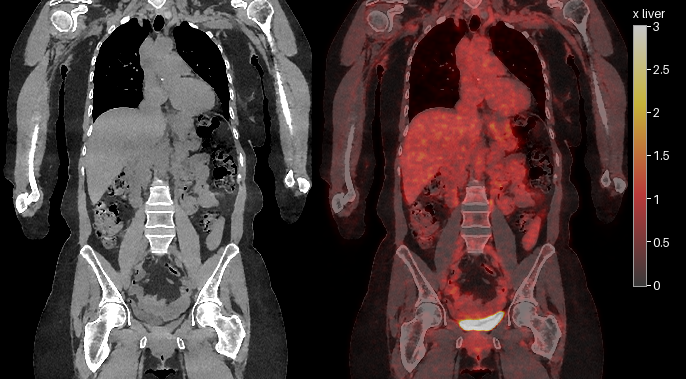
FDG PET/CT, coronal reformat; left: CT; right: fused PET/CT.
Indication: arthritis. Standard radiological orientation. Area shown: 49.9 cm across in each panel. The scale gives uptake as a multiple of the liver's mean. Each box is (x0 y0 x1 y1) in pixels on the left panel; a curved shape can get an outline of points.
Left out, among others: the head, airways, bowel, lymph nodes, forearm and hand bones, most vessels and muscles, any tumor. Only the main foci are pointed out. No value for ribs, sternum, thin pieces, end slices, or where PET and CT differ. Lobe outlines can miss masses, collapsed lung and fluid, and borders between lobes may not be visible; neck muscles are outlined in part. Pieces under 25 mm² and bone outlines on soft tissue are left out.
The plane lies in the middle of the trunk.
The urinary bladder is at (173 321 179 325). Liver, (85 106 165 203), here 1.0 times the whole liver's mean. Right lower lobe: (91 98 140 119). The right middle lobe is at (93 75 142 99), mean uptake 0.2 times the liver's. Left upper lobe (174 21 229 118): mean uptake 0.2 times the liver's. Right upper lobe (93 18 148 83): mean uptake 0.2 times the liver's. Pancreas, (175 143 188 158), mean uptake 0.8 times the liver's. Stomach (170 116 200 149): mean uptake 1.0 times the liver's. The left thyroid lobe is at (165 10 170 18). Myocardium, outline 181,78 199,78 206,81 213,91 213,107 199,114 190,114 173,107 169,99 169,93 177,104 191,110 204,108 209,102 209,95 203,84 196,80 183,82, mean uptake 0.7 times the liver's. Right atrium (144 76 167 103): mean uptake 0.9 times the liver's. Left ventricle, (169 79 208 109), mean uptake 0.9 times the liver's. Aorta, (152 40 174 82) and (158 143 168 175), mean uptake 0.9 times the liver's. The right iliac artery is at (134 259 140 269). The left iliac vein is at (168 244 180 257). The left external iliac vein is at (188 276 194 288). The right iliac vein is at (138 238 147 258). The right external iliac vein is at (124 279 129 289). Inferior vena cava, (138 148 151 187) and (140 98 160 115), mean uptake 0.9 times the liver's. Pulmonary artery, (167 54 187 73), mean uptake 0.9 times the liver's. Left gluteus medius, (229 255 246 310), mean uptake 0.2 times the liver's. Right gluteus medius, (70 258 88 324), mean uptake 0.2 times the liver's. Left gluteus minimus, (219 265 231 313), mean uptake 0.2 times the liver's. Right gluteus minimus, (85 264 98 318), mean uptake 0.2 times the liver's. Left iliopsoas outline 177,209 182,210 194,231 196,243 198,244 200,265 203,265 216,251 223,249 217,265 201,287 197,287 183,264 174,217: mean uptake 0.2 times the liver's. Right iliopsoas outline 139,208 142,209 143,223 137,260 123,287 118,289 100,264 96,253 100,254 113,269 119,268 119,251 122,238 134,217 136,209: mean uptake 0.2 times the liver's. Left ilium and acetabulum, outline 230,243 237,245 237,253 224,266 217,285 216,295 221,303 218,305 203,304 197,311 197,320 193,325 192,309 196,303 197,296 220,262 225,246, mean uptake 0.3 times the liver's. The left inferior pubic (ischiopubic) ramus is at (175 336 183 348). Right ilium and acetabulum outline 84,244 88,244 92,248 107,277 120,294 128,310 129,323 124,318 121,310 114,305 102,307 99,304 102,298 101,285 93,266 79,253: mean uptake 0.3 times the liver's. Right inferior pubic (ischiopubic) ramus at (140 336 145 347). Right clavicle at (69 0 90 3). Left femur, (196 301 244 358), mean uptake 0.2 times the liver's. Right femur (84 303 125 370): mean uptake 0.2 times the liver's. The left humerus is at (247 0 272 40) and outline 276,70 281,80 289,110 291,134 285,119 285,113 283,112 and (285 169 294 185), mean uptake 0.1 times the liver's. Right humerus (27 118 38 203) and (51 8 72 30): mean uptake 0.2 times the liver's. Left scapula: (231 0 247 8). Right scapula (69 3 86 29) and (49 0 61 5): mean uptake 0.4 times the liver's. Vertebrae (parts of four levels), (147 0 165 7) and (146 186 172 203) and (145 210 173 227) and (146 234 173 252), mean uptake 0.5 times the liver's. Right ribs at (120 18 128 23) and (108 25 114 33) and (96 43 101 49) and (92 58 95 65) and (90 73 93 80) and (89 90 92 99) and (88 105 92 115) and (87 126 91 135) and (82 146 84 155) and (82 168 83 174). Left ribs at (188 24 196 28) and (205 33 211 38) and (218 45 221 52) and (224 60 228 69) and (227 74 231 83) and (230 89 232 99) and (230 108 234 118) and (233 129 236 139) and (240 154 242 165).
Increased uptake in or close to the urinary bladder lies at (143 311 187 329); peak over 3 x liver, where the scale ends. The bladder's area of uptake on PET is larger than its outline on the CT.